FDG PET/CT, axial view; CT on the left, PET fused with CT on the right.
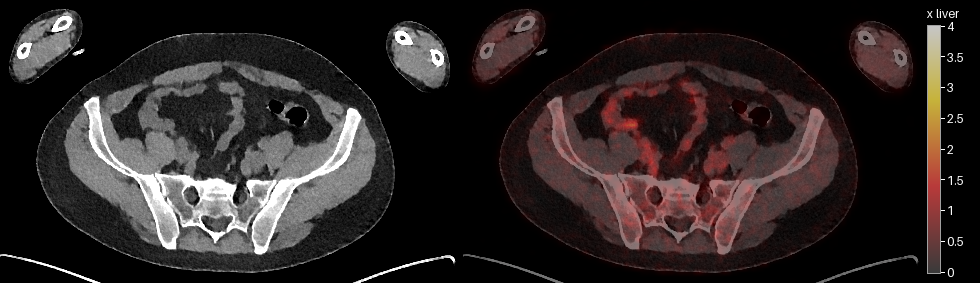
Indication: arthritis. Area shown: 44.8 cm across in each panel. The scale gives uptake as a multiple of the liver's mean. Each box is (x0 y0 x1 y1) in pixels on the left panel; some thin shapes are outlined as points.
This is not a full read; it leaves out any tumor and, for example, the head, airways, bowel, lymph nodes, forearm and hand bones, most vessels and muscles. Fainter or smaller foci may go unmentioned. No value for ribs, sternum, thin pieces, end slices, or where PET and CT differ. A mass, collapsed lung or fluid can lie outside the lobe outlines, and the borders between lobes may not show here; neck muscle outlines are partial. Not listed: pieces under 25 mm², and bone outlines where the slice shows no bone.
Pelvis.
Structures:
Right iliac artery: (177 138 187 148)
Left iliac vein: (246 152 264 169); mean uptake 0.7 times the liver's
Right iliac vein: (177 149 191 162)
Left deep back muscles: (220 232 248 252); mean uptake 0.3 times the liver's
Right deep back muscles: (180 229 210 249); mean uptake 0.3 times the liver's
Left gluteus maximus: (275 226 308 246); mean uptake 0.2 times the liver's
Right gluteus maximus: (131 224 153 242)
Left gluteus medius: outline 363,136 370,141 373,152 364,183 341,202 305,222 282,226 280,221 295,193 317,179 344,169 356,154; mean uptake 0.3 times the liver's
Right gluteus medius: outline 72,138 79,139 98,163 139,192 150,212 150,222 135,219 121,206 86,185 72,171 66,152 66,144; mean uptake 0.3 times the liver's
Right gluteus minimus: (80 118 85 132)
Left iliopsoas: (260 123 342 177); mean uptake 0.2 times the liver's
Right iliopsoas: (105 123 174 172); mean uptake 0.2 times the liver's
Left ilium: outline 349,108 357,109 360,119 345,162 328,173 298,184 275,223 265,253 255,253 253,221 269,203 276,183 302,177 332,156 338,147; mean uptake 0.5 times the liver's
Right ilium: outline 91,97 99,98 100,121 111,151 140,174 157,175 160,193 174,214 179,229 174,248 164,248 161,243 154,215 140,184 107,164 92,147 89,139 91,122 84,107 87,98; mean uptake 0.5 times the liver's
Sacrum: (158 175 274 231) and (207 231 225 242); mean uptake 0.6 times the liver's